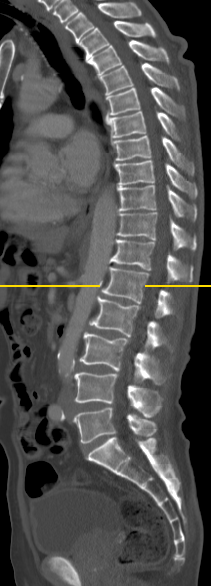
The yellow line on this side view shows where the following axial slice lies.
The slice is at L1.
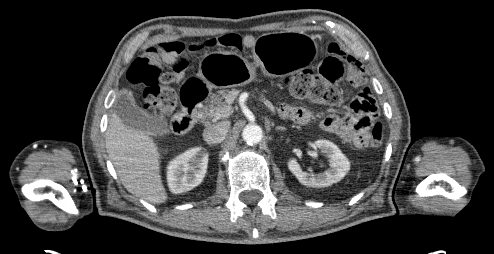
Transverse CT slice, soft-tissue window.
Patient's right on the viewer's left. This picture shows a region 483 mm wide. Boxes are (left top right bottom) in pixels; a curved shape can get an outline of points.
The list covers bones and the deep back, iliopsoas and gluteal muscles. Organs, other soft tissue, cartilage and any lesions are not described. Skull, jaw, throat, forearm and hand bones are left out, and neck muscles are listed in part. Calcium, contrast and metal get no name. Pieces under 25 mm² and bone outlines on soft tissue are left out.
[{"structure": "L1 vertebra", "location": "(222 152 277 220)"}, {"structure": "left 8th rib", "location": "(373 78 381 92)"}, {"structure": "left 9th rib", "location": "(384 102 390 115)"}, {"structure": "left 10th rib", "location": "(387 144 390 158)"}, {"structure": "left 11th rib", "location": "(350 193 363 205)"}, {"structure": "left 12th rib", "location": "(307 203 323 206)"}, {"structure": "right 8th rib", "location": "(105 90 113 106)"}, {"structure": "right 9th rib", "location": "(101 115 106 131)"}, {"structure": "right 10th rib", "location": "(107 161 115 177)"}, {"structure": "right 11th rib", "location": "(141 199 155 211)"}, {"structure": "right 12th rib", "location": "(176 204 190 208)"}, {"structure": "left humerus", "location": "(417 173 465 199)"}, {"structure": "right humerus", "location": "(22 179 76 213)"}, {"structure": "left deep back muscles", "location": "(262 204 335 232)"}, {"structure": "right deep back muscles", "location": "(170 210 250 234)"}, {"structure": "left psoas", "location": "(274 167 283 188)"}, {"structure": "right psoas", "location": "(216 173 224 197)"}]